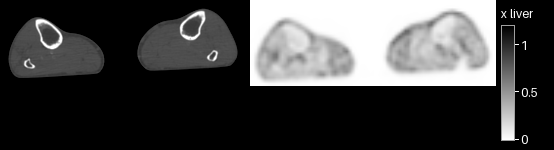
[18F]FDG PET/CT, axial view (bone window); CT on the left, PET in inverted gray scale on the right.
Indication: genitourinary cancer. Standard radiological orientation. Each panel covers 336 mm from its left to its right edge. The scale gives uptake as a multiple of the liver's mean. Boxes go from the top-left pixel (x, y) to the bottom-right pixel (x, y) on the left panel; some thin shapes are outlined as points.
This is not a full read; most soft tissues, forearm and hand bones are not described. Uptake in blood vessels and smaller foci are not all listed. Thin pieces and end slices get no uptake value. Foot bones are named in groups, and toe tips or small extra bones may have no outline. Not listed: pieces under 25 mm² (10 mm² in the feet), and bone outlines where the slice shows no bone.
Lower legs.
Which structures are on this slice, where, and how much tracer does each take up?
The left fibula is at (207, 50) to (217, 61). Right fibula: (24, 58) to (34, 68). Left tibia (179, 10) to (205, 41): mean uptake 0.2 times the liver's. Right tibia (35, 18) to (62, 50): mean uptake 0.2 times the liver's.